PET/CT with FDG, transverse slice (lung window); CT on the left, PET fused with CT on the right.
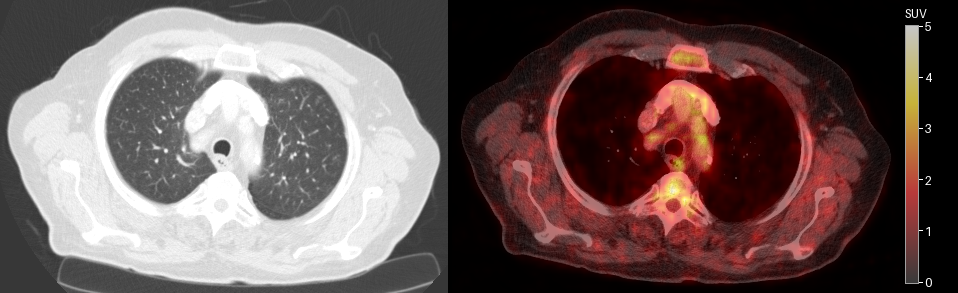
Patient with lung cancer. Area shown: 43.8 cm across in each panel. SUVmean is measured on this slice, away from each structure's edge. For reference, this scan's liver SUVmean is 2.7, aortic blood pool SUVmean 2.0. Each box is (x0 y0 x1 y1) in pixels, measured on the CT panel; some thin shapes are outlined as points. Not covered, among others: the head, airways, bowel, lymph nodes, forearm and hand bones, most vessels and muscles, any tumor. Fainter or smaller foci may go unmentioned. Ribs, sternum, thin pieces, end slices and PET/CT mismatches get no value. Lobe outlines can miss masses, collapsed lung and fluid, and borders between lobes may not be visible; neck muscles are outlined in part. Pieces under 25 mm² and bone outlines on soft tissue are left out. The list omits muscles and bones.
The slice passes through the chest.
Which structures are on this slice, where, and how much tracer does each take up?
Anatomy and uptake:
- Left lower lobe: (257 205 292 220)
- Left upper lobe: (247 74 346 217); SUVmean 0.5, well below the liver
- Right upper lobe: (106 57 220 204); SUVmean 0.5, well below the liver
- Aorta: (244 148 249 156)